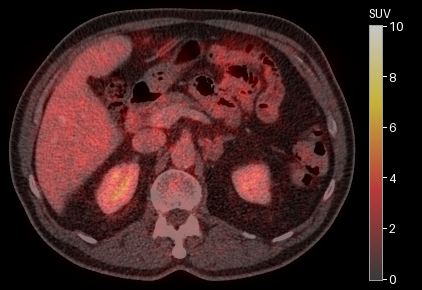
18F-FDG PET/CT, transverse slice; fused image.
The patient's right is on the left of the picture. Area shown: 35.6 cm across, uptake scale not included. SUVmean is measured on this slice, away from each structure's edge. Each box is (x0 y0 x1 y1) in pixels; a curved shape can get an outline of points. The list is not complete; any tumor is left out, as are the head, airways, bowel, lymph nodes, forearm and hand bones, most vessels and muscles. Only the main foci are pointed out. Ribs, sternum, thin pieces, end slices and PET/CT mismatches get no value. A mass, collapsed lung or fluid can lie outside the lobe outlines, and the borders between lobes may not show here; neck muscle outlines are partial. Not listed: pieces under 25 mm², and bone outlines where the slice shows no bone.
The slice passes through the abdomen.
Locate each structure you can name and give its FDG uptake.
Left adrenal gland: (206 135 232 157). Left kidney (232 163 269 203): SUVmean about 3.1, above the liver. The right kidney is at (96 163 139 213), SUVmean about 3.8, above the liver. Liver (35 35 131 213): SUVmean about 2.6. Pancreas (150 92 199 112): SUVmean about 1.6, below the liver. Stomach, (140 38 203 94), SUVmean about 1.2, below the liver. Aorta (170 141 194 166): SUVmean about 2.3, similar to the liver. The inferior vena cava is at (132 129 165 152), SUVmean about 2.4, similar to the liver. Portal and splenic vein (149 104 209 126): SUVmean about 2.3, similar to the liver. The left deep back muscles are at (189 227 263 265), SUVmean about 0.8. Right deep back muscles, (100 232 169 265), SUVmean about 0.8. The right psoas is at (146 204 151 216). Vertebrae (parts of two levels) (150 169 200 237) and (187 214 200 236) and (161 223 192 257): SUVmean about 1.8. Right ribs at (29 175 39 196) and (78 234 94 242). Left ribs: (329 121 336 132) and (324 180 334 199) and (274 232 293 240) and (243 232 254 237).
Increased uptake in or close to the right kidney lies at (109 173 130 201); peak SUV 5.3 in this picture.